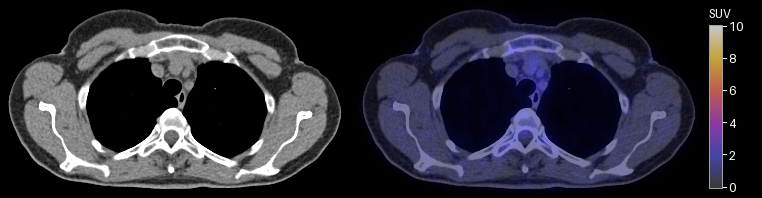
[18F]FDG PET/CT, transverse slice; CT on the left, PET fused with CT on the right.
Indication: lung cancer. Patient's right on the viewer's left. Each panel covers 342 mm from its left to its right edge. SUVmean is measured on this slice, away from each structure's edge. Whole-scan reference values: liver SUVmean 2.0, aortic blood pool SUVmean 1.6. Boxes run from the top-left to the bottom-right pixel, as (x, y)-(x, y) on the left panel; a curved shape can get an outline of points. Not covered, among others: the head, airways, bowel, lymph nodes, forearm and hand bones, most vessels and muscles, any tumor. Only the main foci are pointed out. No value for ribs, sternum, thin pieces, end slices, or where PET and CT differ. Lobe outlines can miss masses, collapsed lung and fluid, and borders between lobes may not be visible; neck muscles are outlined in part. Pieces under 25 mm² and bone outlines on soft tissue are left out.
Thoracic level.
Outlined structures:
Left upper lobe: (183, 63)-(265, 155); SUVmean 0.4, well below the liver
Right upper lobe: (87, 59)-(176, 151); SUVmean 0.4, well below the liver
Left deep back muscles: (175, 152)-(200, 169); SUVmean 0.8
Right deep back muscles: (140, 152)-(165, 169); SUVmean 0.8
Left scapula: outline (301, 111) (309, 111) (311, 115) (299, 122) (295, 137) (276, 154) (273, 166) (278, 170) (270, 175) (237, 175) (240, 169) (250, 171) (265, 164) (294, 134) (296, 118)
Right scapula: outline (41, 102) (54, 106) (55, 129) (66, 147) (77, 157) (81, 156) (83, 160) (86, 157) (89, 163) (107, 164) (107, 173) (95, 167) (94, 170) (86, 170) (77, 165) (65, 170) (60, 166) (65, 151) (53, 131) (50, 113) (39, 107)
Sternum: (151, 35)-(207, 53)
Vertebrae (parts of two levels): (160, 109)-(185, 125) and outline (163, 127) (182, 129) (186, 142) (196, 147) (202, 155) (197, 157) (185, 148) (171, 152) (155, 148) (148, 154) (141, 155) (144, 146) (160, 137) and (169, 164)-(173, 172)
Right ribs: (115, 52)-(134, 60) and (78, 86)-(88, 108) and outline (156, 126) (158, 128) (157, 135) (139, 152) (119, 159) (115, 157) (118, 153) (144, 140) and (92, 141)-(102, 151)
Left ribs: (230, 56)-(239, 65) and (264, 93)-(273, 112) and outline (188, 127) (198, 143) (217, 155) (233, 161) (233, 165) (217, 162) (203, 154) (187, 139) (185, 131) and (249, 139)-(262, 154)